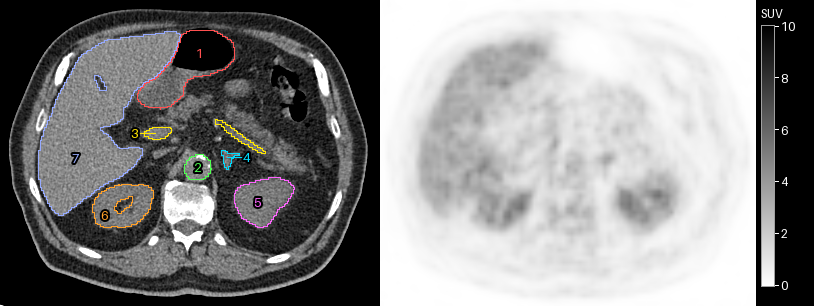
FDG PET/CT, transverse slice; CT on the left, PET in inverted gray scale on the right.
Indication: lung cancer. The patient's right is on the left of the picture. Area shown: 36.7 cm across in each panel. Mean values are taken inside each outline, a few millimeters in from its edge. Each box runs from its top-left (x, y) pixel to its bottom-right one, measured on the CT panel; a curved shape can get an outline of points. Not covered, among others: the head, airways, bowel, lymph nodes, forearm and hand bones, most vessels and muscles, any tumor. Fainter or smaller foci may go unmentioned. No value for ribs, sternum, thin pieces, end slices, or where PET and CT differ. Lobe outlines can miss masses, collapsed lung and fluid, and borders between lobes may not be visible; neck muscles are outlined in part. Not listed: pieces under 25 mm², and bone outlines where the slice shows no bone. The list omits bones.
Abdominal level.
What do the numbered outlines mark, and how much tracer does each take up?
1: stomach, SUVmean 0.7
2: aorta, SUVmean 2.5
3: portal and splenic vein
4: left adrenal gland
5: left kidney, SUVmean 4.0
6: right kidney, SUVmean 3.7
7: liver, SUVmean 3.1
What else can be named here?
Pancreas: outline (228, 104) (250, 114) (261, 128) (270, 131) (275, 142) (282, 140) (291, 145) (305, 169) (297, 172) (281, 167) (283, 165) (267, 149) (246, 138) (248, 134) (232, 126) (221, 112) (221, 108) and (171, 94) to (211, 119); SUVmean 1.4
Inferior vena cava: (154, 148) to (168, 156)
Left deep back muscles: (192, 244) to (254, 276); SUVmean 1.0
Right deep back muscles: (118, 242) to (182, 273); SUVmean 1.0
On PET there is increased uptake at (243, 196) to (251, 209) and (273, 191) to (281, 197), in or next to the left kidney (brightest of these: peak SUV 5.5 in this picture). On PET there is increased uptake at (126, 211) to (130, 218) and (134, 200) to (143, 210), in or next to the right kidney (brightest of these: peak SUV 5.4 in this picture).